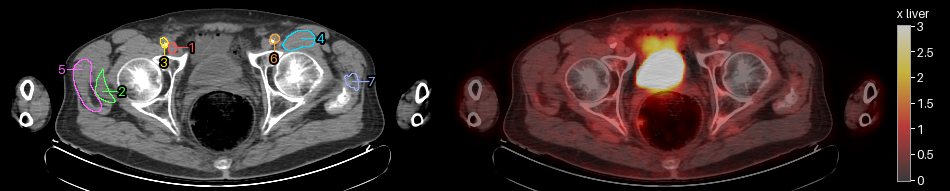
FDG PET/CT, axial view; CT on the left, PET fused with CT on the right.
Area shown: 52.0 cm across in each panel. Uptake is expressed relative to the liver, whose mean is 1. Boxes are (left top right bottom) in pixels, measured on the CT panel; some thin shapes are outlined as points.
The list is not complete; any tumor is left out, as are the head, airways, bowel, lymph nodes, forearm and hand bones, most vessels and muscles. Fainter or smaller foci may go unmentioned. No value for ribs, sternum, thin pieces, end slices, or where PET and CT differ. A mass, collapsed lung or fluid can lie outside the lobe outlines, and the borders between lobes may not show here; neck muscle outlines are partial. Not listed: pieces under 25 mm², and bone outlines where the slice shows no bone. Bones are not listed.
The slice passes through the pelvis.
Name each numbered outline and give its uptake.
1: right external iliac or femoral vein
2: right gluteus minimus
3: right external iliac or femoral artery
4: left iliopsoas muscle, about 0.4 x liver
5: right gluteus medius, about 0.4 x liver
6: left external iliac or femoral artery
7: left gluteus medius
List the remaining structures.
Bladder: (189 46 241 84); peak above the display maximum of 3 x liver
Left external iliac or femoral vein: (261 39 270 50)
Left gluteus maximus: outline 350,111 358,112 359,126 348,135 319,141 258,164 241,164 249,150 272,138; about 0.3 x liver
Right gluteus maximus: outline 84,113 129,125 145,134 160,135 170,143 196,153 201,158 203,167 192,168 175,164 129,147 93,138 81,127 80,120; about 0.3 x liver
Right iliopsoas muscle: (123 34 158 54); about 0.5 x liver